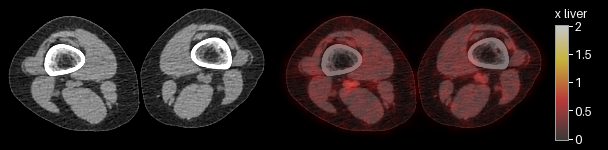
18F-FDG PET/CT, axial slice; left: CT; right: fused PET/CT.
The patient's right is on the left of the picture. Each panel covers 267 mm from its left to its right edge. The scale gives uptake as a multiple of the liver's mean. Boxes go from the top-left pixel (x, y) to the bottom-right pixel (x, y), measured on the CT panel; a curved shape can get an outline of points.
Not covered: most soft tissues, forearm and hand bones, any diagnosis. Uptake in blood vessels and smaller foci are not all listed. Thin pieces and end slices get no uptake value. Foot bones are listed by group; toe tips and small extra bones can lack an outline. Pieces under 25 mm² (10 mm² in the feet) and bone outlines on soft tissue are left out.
The slice passes through the thighs.
Left femur (191, 38) to (231, 69): about 0.1 x liver. Right femur, (44, 44) to (84, 75), about 0.1 x liver.